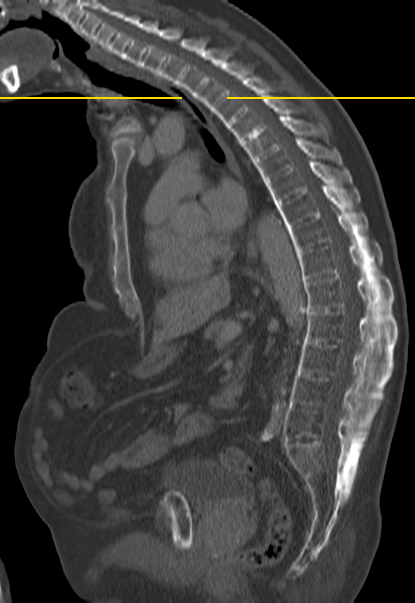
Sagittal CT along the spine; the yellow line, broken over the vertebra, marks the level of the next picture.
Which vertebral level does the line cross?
The slice is at T4.
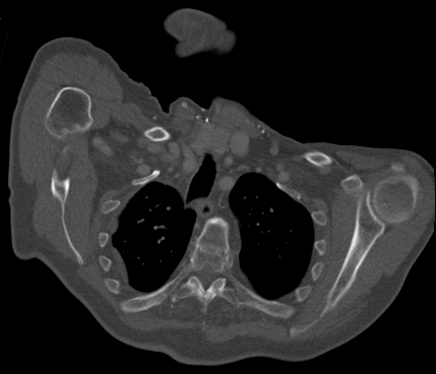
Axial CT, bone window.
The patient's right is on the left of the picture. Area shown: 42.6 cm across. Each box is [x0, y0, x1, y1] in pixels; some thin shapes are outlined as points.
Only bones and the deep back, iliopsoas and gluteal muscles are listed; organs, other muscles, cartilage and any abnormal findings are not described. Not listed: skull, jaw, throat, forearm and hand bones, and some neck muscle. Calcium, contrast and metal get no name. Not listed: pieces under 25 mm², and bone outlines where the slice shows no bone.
Labeled structures:
- T4 vertebra: [196, 219, 229, 252]
- Part of T5: [190, 247, 224, 271]
- Part of T6: [172, 276, 240, 306]
- Left clavicle: [303, 151, 332, 166]
- Right clavicle: [144, 128, 170, 141]
- Left humerus: [372, 171, 419, 223]
- Right humerus: [43, 87, 93, 138]
- Left scapula: outline 351,175 357,175 371,190 373,210 387,223 358,267 346,295 321,317 319,324 315,322 311,330 294,336 293,326 298,329 306,325 307,317 313,322 317,307 323,311 325,297 348,251 355,225 355,203 344,190 342,181 and [392, 165, 405, 172]
- Right scapula: outline 55,170 61,179 69,177 63,219 82,262 78,261 68,243 60,208 52,197 51,182
- Left deep back muscles: [210, 301, 243, 329]
- Right deep back muscles: [165, 299, 198, 323]
- Right ribs: [133, 170, 158, 184] and [102, 201, 120, 212] and [99, 233, 107, 246] and [99, 256, 111, 271] and outline 181,275 178,284 158,303 137,311 122,309 125,301 155,292 and [105, 279, 118, 292]
- Left ribs: [276, 182, 300, 198] and [312, 212, 324, 224] and [315, 239, 324, 254] and [312, 262, 321, 280] and [295, 285, 309, 300] and [237, 287, 292, 317]